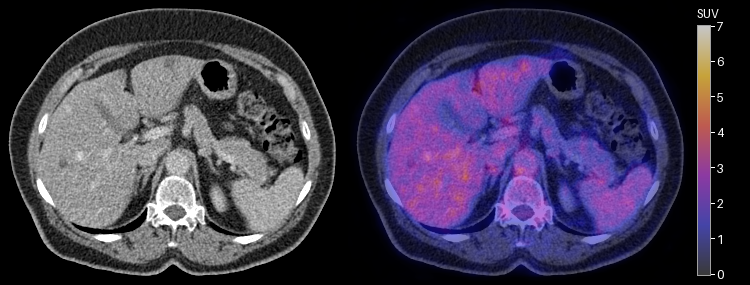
[18F]FDG PET/CT, transverse slice; CT on the left, PET fused with CT on the right.
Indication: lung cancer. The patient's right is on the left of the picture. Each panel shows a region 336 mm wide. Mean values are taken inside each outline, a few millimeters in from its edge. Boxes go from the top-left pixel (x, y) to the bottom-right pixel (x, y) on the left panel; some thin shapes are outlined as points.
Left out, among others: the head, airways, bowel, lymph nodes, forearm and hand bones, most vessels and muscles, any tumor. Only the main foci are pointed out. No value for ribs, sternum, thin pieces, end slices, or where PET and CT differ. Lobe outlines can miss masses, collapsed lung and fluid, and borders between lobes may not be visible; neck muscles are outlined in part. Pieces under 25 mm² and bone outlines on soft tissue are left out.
Abdominal level.
Structures:
- Left adrenal gland: (206, 156) to (217, 173)
- Right adrenal gland: (134, 167) to (154, 193)
- Gallbladder: (100, 108) to (113, 124)
- Left kidney: (212, 188) to (223, 210)
- Liver: (40, 54) to (205, 227); SUVmean 2.5
- Right lower lobe: (120, 213) to (145, 230) and (89, 230) to (99, 232)
- Pancreas: outline (191, 105) (205, 117) (215, 139) (219, 141) (226, 136) (245, 139) (264, 156) (271, 172) (262, 183) (257, 183) (241, 169) (230, 153) (215, 152) (211, 147) (206, 150) (197, 143) (194, 128) (184, 116) (184, 108); SUVmean 1.7
- Spleen: (229, 165) to (304, 230); SUVmean 2.3
- Stomach: (197, 59) to (237, 100); SUVmean 0.5
- Aorta: (164, 150) to (190, 175); SUVmean 2.3
- Inferior vena cava: (137, 145) to (159, 166); SUVmean 2.3
- Portal and splenic vein: (141, 127) to (168, 140) and (217, 153) to (237, 164)
- Left deep back muscles: (180, 230) to (233, 261); SUVmean 0.9
- Right deep back muscles: (114, 228) to (168, 260); SUVmean 0.8
- Vertebra: (152, 176) to (195, 231); SUVmean 2.3
- Right ribs: (38, 114) to (46, 132) and (38, 181) to (54, 206) and (147, 204) to (155, 220) and (97, 234) to (120, 241)
- Left ribs: (303, 122) to (310, 140) and (297, 182) to (310, 204) and (197, 207) to (203, 222) and (234, 234) to (259, 243)